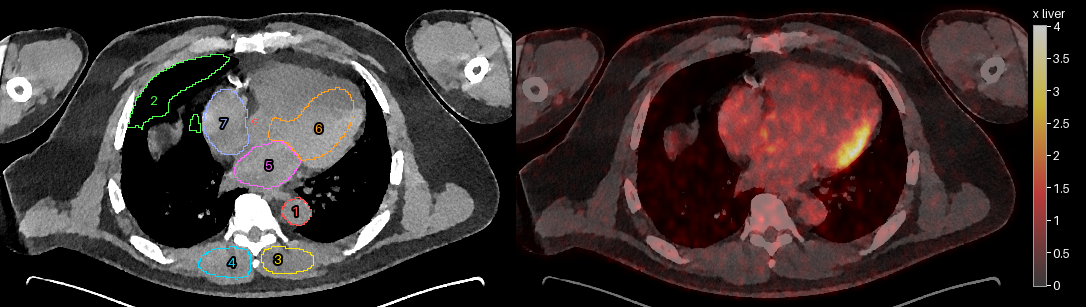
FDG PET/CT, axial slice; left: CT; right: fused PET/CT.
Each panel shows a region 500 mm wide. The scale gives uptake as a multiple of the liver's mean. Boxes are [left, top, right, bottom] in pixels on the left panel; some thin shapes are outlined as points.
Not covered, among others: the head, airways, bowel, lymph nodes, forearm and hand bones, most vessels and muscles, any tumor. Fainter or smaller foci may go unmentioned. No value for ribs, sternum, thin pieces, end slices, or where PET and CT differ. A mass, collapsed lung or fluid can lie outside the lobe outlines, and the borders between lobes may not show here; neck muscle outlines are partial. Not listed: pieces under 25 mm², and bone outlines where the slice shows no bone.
Chest.
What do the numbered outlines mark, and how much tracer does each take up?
1: aorta, mean uptake 1.0 times the liver's
2: right middle lobe, mean uptake 0.2 times the liver's
3: left deep back muscles, mean uptake 0.2 times the liver's
4: right deep back muscles, mean uptake 0.3 times the liver's
5: left atrium, mean uptake 0.8 times the liver's
6: left ventricle, mean uptake 1.0 times the liver's
7: right atrium, mean uptake 1.0 times the liver's
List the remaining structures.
Liver: [152, 149, 165, 158]
Left lower lobe: [296, 162, 390, 242]; mean uptake 0.3 times the liver's
Right lower lobe: [120, 126, 246, 248]; mean uptake 0.3 times the liver's
Left upper lobe: [336, 87, 392, 167]; mean uptake 0.2 times the liver's
Myocardium: outline 329,80 348,81 356,87 362,98 364,116 356,136 336,162 323,168 308,168 303,161 327,154 348,131 354,117 351,94 345,88 335,86 312,97 293,119 281,119 274,114 304,89; mean uptake 1.8 times the liver's
Right ventricle: [248, 63, 330, 113]; mean uptake 0.8 times the liver's
Left humerus: [465, 54, 489, 81]; mean uptake 0.1 times the liver's
Right humerus: [6, 76, 31, 101]; mean uptake 0.2 times the liver's
Sternum: [236, 34, 264, 51]
Vertebrae (parts of two levels): [235, 197, 274, 230] and [236, 234, 246, 239] and [262, 234, 272, 239] and [235, 237, 274, 256]
Right ribs: outline 132,94 130,116 126,123 122,145 117,150 115,135 118,123 124,106 and [109, 180, 123, 213] and [223, 222, 235, 238] and outline 132,237 150,241 159,248 164,258 173,260 163,263 147,256 135,247
Left ribs: outline 354,63 364,67 371,75 384,95 388,113 381,108 371,86 and [391, 152, 402, 183] and outline 385,212 388,212 388,219 380,230 362,247 345,254 355,247 366,226 and [274, 222, 289, 240]